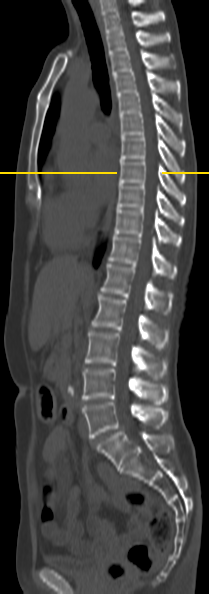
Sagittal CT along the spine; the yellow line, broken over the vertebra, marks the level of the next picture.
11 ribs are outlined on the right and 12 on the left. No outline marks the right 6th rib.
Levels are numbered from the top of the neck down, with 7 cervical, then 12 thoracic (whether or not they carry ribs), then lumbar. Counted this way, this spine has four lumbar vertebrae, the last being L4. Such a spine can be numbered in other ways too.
The slice is at T8.
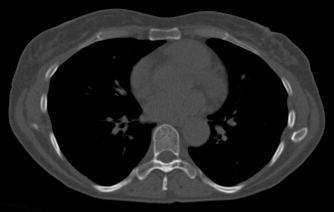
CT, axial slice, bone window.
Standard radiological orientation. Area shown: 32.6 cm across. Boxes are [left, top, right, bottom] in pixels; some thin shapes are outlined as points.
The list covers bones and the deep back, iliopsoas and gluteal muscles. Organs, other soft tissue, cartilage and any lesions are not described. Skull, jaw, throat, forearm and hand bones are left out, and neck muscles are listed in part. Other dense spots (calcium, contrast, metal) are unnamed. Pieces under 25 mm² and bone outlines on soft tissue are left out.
[{"structure": "part of T7", "location": "[163, 175, 167, 189]"}, {"structure": "T8 vertebra", "location": "outline 163,124 176,130 179,138 177,157 196,170 194,177 189,177 180,168 170,171 154,168 144,179 138,179 140,166 154,157 154,132"}, {"structure": "sternum", "location": "[149, 28, 179, 39]"}, {"structure": "left scapula", "location": "[291, 128, 307, 142]"}, {"structure": "left deep back muscles", "location": "[169, 172, 202, 192]"}, {"structure": "right deep back muscles", "location": "[134, 172, 160, 192]"}, {"structure": "right ribs", "location": "[78, 32, 102, 48] and [44, 64, 57, 80] and [41, 95, 47, 112] and [51, 133, 62, 159] and [94, 168, 138, 191]"}, {"structure": "left ribs", "location": "[225, 33, 261, 55] and [282, 78, 291, 94] and [288, 110, 294, 128] and [269, 143, 282, 166] and [195, 169, 242, 192]"}]